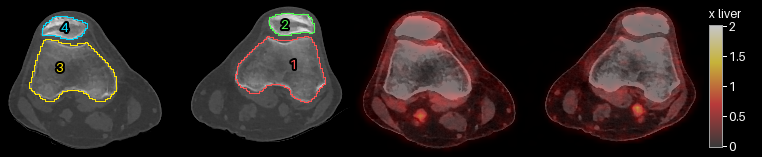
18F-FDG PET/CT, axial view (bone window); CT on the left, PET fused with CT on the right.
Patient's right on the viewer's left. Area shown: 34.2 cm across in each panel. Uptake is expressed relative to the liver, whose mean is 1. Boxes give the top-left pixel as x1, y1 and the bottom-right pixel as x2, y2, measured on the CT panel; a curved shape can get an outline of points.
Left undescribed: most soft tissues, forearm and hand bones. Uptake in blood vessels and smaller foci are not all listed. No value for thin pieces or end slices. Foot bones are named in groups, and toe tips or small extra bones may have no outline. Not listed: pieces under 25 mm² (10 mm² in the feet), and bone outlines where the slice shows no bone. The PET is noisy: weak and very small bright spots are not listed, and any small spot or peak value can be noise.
Level of the knees.
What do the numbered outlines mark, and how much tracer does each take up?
1: left femur, mean uptake 0.1 times the liver's
2: left patella, mean uptake 0.1 times the liver's
3: right femur, mean uptake 0.1 times the liver's
4: right patella, mean uptake 0.1 times the liver's